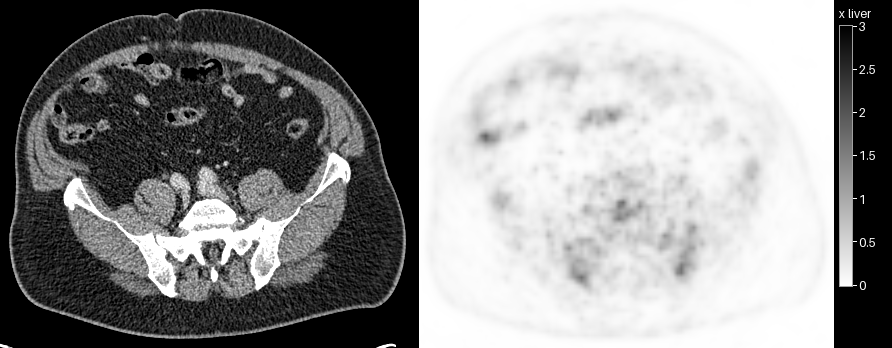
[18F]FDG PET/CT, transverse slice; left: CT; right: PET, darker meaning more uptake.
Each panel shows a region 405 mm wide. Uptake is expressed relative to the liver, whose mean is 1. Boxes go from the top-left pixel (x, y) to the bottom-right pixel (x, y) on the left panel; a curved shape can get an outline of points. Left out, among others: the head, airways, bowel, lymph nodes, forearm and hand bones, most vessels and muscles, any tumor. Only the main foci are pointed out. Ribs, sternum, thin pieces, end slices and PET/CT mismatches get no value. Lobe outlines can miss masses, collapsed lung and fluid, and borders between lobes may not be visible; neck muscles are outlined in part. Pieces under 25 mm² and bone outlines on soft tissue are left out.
Pelvic level.
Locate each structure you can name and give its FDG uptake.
Left iliac artery at (200, 168) to (217, 181). The right iliac artery is at (171, 174) to (183, 188). The left iliac vein is at (198, 179) to (228, 201), mean uptake 0.6 times the liver's. Right iliac vein: (180, 188) to (190, 204). Left deep back muscles (221, 260) to (250, 295): mean uptake 0.3 times the liver's. Right deep back muscles (180, 265) to (208, 298): mean uptake 0.3 times the liver's. Left gluteus maximus (278, 254) to (324, 281): mean uptake 0.1 times the liver's. Right gluteus maximus, (107, 274) to (150, 295), mean uptake 0.2 times the liver's. The left gluteus medius is at (281, 180) to (345, 259), mean uptake 0.3 times the liver's. Right gluteus medius (67, 209) to (147, 273): mean uptake 0.3 times the liver's. The left iliopsoas is at (238, 159) to (325, 218), mean uptake 0.4 times the liver's. The right iliopsoas is at (98, 180) to (174, 231), mean uptake 0.3 times the liver's. Left ilium, outline (331, 152) (347, 162) (350, 178) (348, 181) (338, 178) (316, 198) (300, 206) (279, 235) (276, 251) (279, 264) (268, 281) (257, 290) (251, 260) (260, 244) (266, 224) (264, 220) (279, 222) (285, 219) (314, 193) (325, 174), mean uptake 0.8 times the liver's. Right ilium, outline (75, 177) (79, 177) (93, 204) (124, 228) (135, 235) (151, 232) (154, 242) (165, 254) (163, 258) (173, 268) (176, 295) (164, 295) (149, 278) (149, 266) (140, 248) (113, 222) (100, 218) (82, 205) (74, 204) (71, 208) (64, 204) (64, 191), mean uptake 0.8 times the liver's. Sacrum, outline (260, 219) (265, 224) (257, 239) (252, 239) (250, 247) (242, 254) (231, 248) (214, 281) (209, 270) (197, 261) (193, 253) (180, 261) (157, 242) (157, 235) (180, 237) (200, 229) (230, 226) (234, 231) (242, 231), mean uptake 0.7 times the liver's. Vertebra, (180, 200) to (236, 228), mean uptake 1.0 times the liver's.